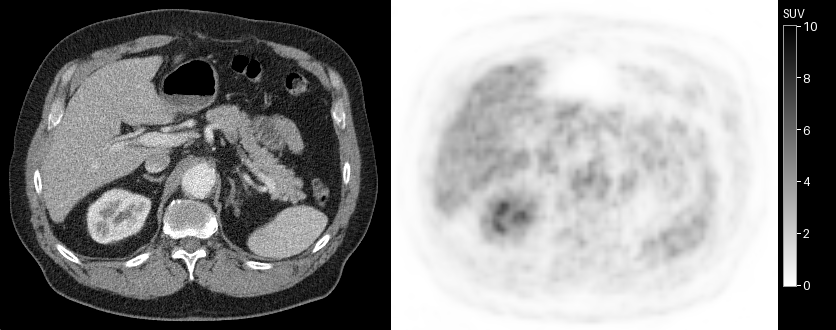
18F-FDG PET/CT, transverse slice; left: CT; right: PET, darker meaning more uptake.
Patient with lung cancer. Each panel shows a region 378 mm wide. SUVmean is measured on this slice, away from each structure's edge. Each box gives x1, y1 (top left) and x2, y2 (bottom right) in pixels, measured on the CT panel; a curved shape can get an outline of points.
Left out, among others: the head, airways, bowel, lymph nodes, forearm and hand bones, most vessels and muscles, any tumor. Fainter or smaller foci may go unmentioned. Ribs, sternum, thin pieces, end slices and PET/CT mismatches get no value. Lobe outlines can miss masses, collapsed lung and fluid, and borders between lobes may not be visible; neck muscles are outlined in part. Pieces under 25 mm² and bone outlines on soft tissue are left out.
The slice passes through the abdomen.
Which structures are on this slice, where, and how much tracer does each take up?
On this slice:
Left adrenal gland: x1=227 y1=179 x2=238 y2=214
Right adrenal gland: x1=142 y1=175 x2=161 y2=181
Right kidney: x1=88 y1=190 x2=150 y2=243; SUVmean 4.3
Liver: x1=42 y1=55 x2=178 y2=223 and x1=173 y1=53 x2=184 y2=63; SUVmean 3.0
Pancreas: outline 223,105 236,105 247,113 259,146 303,179 303,198 282,201 271,195 276,191 276,182 254,168 240,139 230,140 221,128 208,120 208,110; SUVmean 1.9
Spleen: x1=247 y1=205 x2=327 y2=258; SUVmean 2.4
Stomach: x1=160 y1=58 x2=218 y2=112; SUVmean 0.3
Aorta: x1=182 y1=164 x2=215 y2=197; SUVmean 3.3
Inferior vena cava: x1=145 y1=152 x2=169 y2=172; SUVmean 3.0
Portal and splenic vein: x1=113 y1=132 x2=182 y2=149 and x1=245 y1=161 x2=275 y2=192; SUVmean 1.9
Left deep back muscles: x1=197 y1=255 x2=286 y2=294; SUVmean 1.0
Right deep back muscles: x1=93 y1=258 x2=184 y2=294; SUVmean 1.0
Vertebra: x1=163 y1=216 x2=216 y2=238 and outline 179,250 184,250 187,253 204,250 204,255 197,257 193,262 192,278 185,259 174,257 174,253
Right ribs: x1=48 y1=113 x2=59 y2=129 and x1=34 y1=172 x2=41 y2=192 and x1=57 y1=245 x2=81 y2=263 and x1=127 y1=253 x2=149 y2=265
Left ribs: x1=333 y1=113 x2=344 y2=128 and x1=344 y1=164 x2=349 y2=183 and x1=313 y1=236 x2=327 y2=252 and x1=247 y1=261 x2=269 y2=268
On PET there is increased uptake at x1=101 y1=201 x2=138 y2=233, in or next to the right kidney (peak SUV 7.1 in this picture).